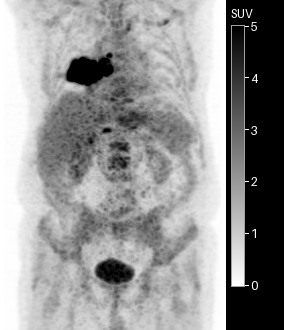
MIP of an FDG PET scan, anterior view, from the shoulders to the upper thighs; darker means more uptake.
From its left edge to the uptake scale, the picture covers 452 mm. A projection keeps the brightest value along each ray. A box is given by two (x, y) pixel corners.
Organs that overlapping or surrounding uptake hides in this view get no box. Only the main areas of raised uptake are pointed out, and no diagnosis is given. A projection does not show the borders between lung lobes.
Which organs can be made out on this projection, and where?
[{"structure": "liver", "location": "(34, 90)-(166, 192)", "uptake": "projected value about SUV 2.7"}, {"structure": "spleen", "location": "(138, 101)-(196, 159)", "uptake": "projected value about SUV 2.4"}, {"structure": "right kidney", "location": "(61, 123)-(101, 187)", "uptake": "peak SUV 4.9 in this picture"}, {"structure": "left kidney", "location": "(141, 141)-(174, 189)", "uptake": "peak SUV 3.3 in this picture"}, {"structure": "urinary bladder", "location": "(93, 257)-(134, 288)", "uptake": "peak above SUV 5, the top of the scale"}]
Increased uptake in the chest, right of the midline covers (64, 54)-(113, 87) (peak above SUV 5, the top of the scale). A focus of increased uptake lies in the abdomen, right of the midline, at (101, 127)-(111, 133); peak above SUV 5, the top of the scale. There is a focus of increased uptake in the chest, left of the midline (peak SUV 3.9 in this picture), at (123, 23)-(130, 34). Focal uptake in the chest, near the midline, at (113, 64)-(117, 74): peak SUV 3.8 in this picture.